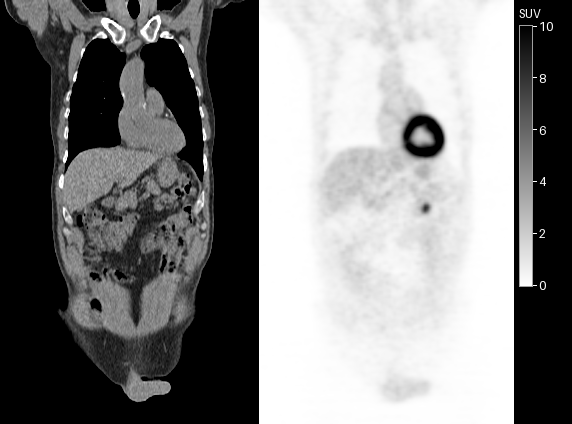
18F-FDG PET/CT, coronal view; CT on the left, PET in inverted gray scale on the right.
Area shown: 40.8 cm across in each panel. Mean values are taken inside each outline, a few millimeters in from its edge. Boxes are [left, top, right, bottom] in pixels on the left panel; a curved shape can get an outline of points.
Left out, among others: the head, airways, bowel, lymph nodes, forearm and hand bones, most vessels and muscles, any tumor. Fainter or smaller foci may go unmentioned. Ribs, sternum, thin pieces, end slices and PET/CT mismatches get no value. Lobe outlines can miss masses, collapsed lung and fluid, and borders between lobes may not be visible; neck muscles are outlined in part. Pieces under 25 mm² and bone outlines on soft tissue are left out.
The plane lies in the front part of the trunk.
| Structure | Location | Uptake |
|---|---|---|
| liver | [63, 146, 159, 211] | SUVmean about 2.1 |
| left lower lobe | [178, 144, 202, 179] | SUVmean about 0.5, well below the liver |
| right lower lobe | outline 89,139 103,139 113,145 92,145 91,147 79,149 65,166 68,154 76,152 77,148 | - |
| right middle lobe | [68, 99, 121, 153] | SUVmean about 0.3, well below the liver |
| left upper lobe | [140, 39, 202, 149] | SUVmean about 0.3, well below the liver |
| right upper lobe | [70, 39, 125, 102] | SUVmean about 0.3, well below the liver |
| pancreas | [115, 189, 135, 209] and [145, 176, 159, 194] | SUVmean about 1.8, similar to the liver |
| stomach | [157, 158, 177, 187] | SUVmean about 2.3; within 1 cm of its outline or inside it: peak over SUV 10, where the scale ends |
| left thyroid lobe | [137, 2, 145, 23] | - |
| right thyroid lobe | [119, 0, 134, 25] | SUVmean about 1.2, below the liver |
| myocardium | [145, 116, 186, 153] | over SUV 10, where the scale ends |
| right atrium | [115, 105, 137, 143] | SUVmean about 1.5, below the liver |
| left ventricle | [155, 124, 181, 147] | SUVmean about 5.8, well above the liver |
| right ventricle | [133, 126, 150, 147] | SUVmean about 3.7, above the liver |
| aorta | [120, 58, 146, 117] | SUVmean about 1.5, below the liver |
| portal and splenic vein | [142, 191, 148, 196] and [116, 178, 118, 181] | - |
| main pulmonary artery | [145, 88, 163, 115] | SUVmean about 1.6, below the liver |
| left clavicle | [141, 15, 159, 40] | SUVmean about 1.2 |
| right clavicle | [101, 17, 124, 42] | SUVmean about 1.2 |
| right ribs | [94, 32, 106, 38] and [81, 49, 84, 57] and [73, 71, 76, 82] and [66, 92, 70, 100] and [65, 109, 68, 117] and [65, 128, 67, 138] and [63, 150, 67, 162] and [59, 174, 62, 187] and [63, 208, 69, 219] | - |
| left ribs | [160, 32, 172, 38] and [178, 45, 182, 52] and [189, 68, 192, 78] and [195, 86, 198, 97] and [199, 107, 203, 117] and [203, 129, 205, 140] and [203, 156, 205, 170] and [198, 193, 203, 205] | - |
Further areas of uptake in the abdomen or pelvis: [162, 203, 170, 213]; peak SUV 8.1 in this picture.